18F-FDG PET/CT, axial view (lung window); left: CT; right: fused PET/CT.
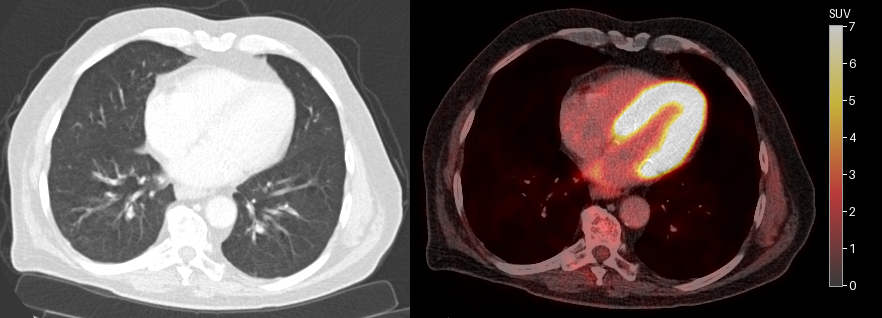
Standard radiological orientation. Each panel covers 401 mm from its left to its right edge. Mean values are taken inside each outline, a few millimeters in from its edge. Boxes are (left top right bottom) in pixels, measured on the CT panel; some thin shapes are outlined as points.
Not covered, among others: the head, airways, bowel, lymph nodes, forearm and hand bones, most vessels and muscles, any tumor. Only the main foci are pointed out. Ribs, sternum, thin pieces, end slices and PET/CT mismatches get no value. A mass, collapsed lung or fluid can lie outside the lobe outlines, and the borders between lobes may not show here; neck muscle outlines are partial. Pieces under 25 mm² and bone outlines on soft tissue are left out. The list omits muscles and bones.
The slice passes through the chest.
The left lower lobe is at (221 144 345 279), SUVmean about 0.4. Right lower lobe, (47 143 174 263), SUVmean about 0.5. Right middle lobe (50 39 194 155): SUVmean about 0.3. Left upper lobe (260 53 343 157): SUVmean about 0.2. The myocardium is at outline 260,81 277,81 291,90 295,101 294,122 279,151 265,166 240,172 236,167 260,155 283,125 286,115 284,96 277,89 260,89 250,95 228,120 212,126 205,134 203,124 230,95, over SUV 7, where the scale ends. Left atrium (169 139 235 186): SUVmean about 2.4. Right atrium, (143 90 199 157), SUVmean about 1.5. Left ventricle, (206 89 285 166), SUVmean about 6.2. Right ventricle (175 67 260 126): SUVmean about 1.8. Aorta, (206 196 235 228), SUVmean about 1.4.